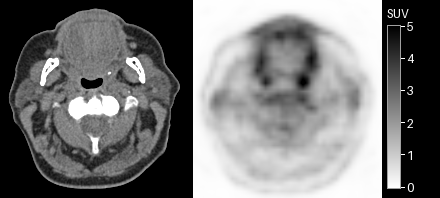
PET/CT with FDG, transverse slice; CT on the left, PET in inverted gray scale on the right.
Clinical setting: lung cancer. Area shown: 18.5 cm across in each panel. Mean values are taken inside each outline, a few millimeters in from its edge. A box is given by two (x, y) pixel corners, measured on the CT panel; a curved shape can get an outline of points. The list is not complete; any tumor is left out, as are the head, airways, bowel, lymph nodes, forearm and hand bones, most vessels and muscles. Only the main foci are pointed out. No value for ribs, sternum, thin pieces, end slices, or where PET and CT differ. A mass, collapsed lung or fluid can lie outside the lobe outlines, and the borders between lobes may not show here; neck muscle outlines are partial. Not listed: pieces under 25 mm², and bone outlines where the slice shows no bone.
Level of the upper cervical spine.
On this slice:
Cervical vertebrae (parts of two levels): (102, 95)-(118, 113) and (69, 97)-(84, 116) and (125, 97)-(138, 110) and (76, 98)-(101, 117) and (91, 137)-(98, 153)
Increased uptake at the level of the upper neck, near the midline, in front of the spine covers (61, 24)-(125, 103) (peak above SUV 5, the top of the scale).